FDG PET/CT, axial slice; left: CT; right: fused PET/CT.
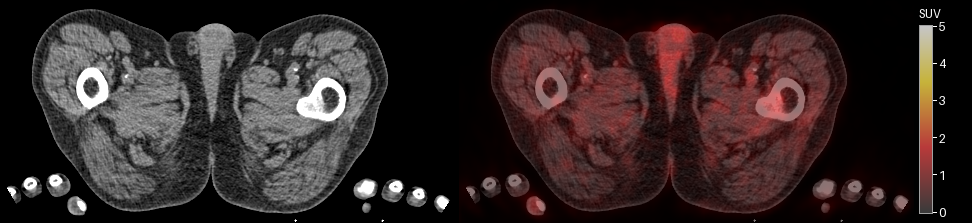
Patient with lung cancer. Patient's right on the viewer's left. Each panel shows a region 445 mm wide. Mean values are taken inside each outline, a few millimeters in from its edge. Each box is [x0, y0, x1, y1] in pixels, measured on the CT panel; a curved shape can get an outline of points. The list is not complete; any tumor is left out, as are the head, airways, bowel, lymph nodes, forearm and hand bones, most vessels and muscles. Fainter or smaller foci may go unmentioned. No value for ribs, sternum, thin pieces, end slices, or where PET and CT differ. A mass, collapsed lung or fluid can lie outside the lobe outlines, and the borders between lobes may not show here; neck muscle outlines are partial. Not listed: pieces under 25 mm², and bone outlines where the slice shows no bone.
Upper thighs.
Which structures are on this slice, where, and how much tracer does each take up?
[{"structure": "left gluteus maximus", "location": "[270, 134, 344, 198]", "uptake": "SUVmean 0.5"}, {"structure": "right gluteus maximus", "location": "[82, 128, 149, 195]", "uptake": "SUVmean 0.5"}, {"structure": "left femur", "location": "[297, 77, 344, 121]", "uptake": "SUVmean 0.9"}, {"structure": "right femur", "location": "[77, 67, 108, 109]", "uptake": "SUVmean 0.6"}]